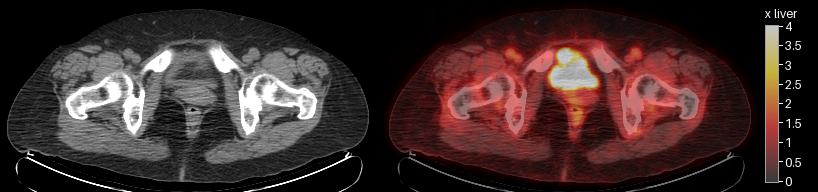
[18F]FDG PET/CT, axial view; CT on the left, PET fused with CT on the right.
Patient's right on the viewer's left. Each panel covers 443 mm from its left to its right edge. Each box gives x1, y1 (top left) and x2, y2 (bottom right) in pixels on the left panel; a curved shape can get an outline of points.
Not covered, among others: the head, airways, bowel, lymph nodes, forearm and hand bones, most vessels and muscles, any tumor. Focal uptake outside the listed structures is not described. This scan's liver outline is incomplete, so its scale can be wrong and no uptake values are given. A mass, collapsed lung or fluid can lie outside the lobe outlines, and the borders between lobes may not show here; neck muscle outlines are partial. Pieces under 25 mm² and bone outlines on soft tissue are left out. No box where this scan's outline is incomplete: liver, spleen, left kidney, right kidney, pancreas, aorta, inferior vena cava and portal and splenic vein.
Pelvis.
| Structure | Location |
|---|---|
| urinary bladder | x1=166 y1=50 x2=216 y2=87 |
| left femoral artery | x1=250 y1=48 x2=259 y2=58 |
| right femoral artery | x1=123 y1=49 x2=131 y2=58 |
| left femoral vein | x1=243 y1=53 x2=252 y2=62 |
| right femoral vein | x1=131 y1=54 x2=139 y2=62 |
| left gluteus maximus | x1=208 y1=122 x2=310 y2=163 |
| right gluteus maximus | x1=61 y1=119 x2=166 y2=159 |
| left iliopsoas | x1=262 y1=52 x2=292 y2=82 |
| right iliopsoas | x1=98 y1=52 x2=122 y2=70 |
| left acetabulum and ischium | x1=239 y1=88 x2=261 y2=134 |
| left superior pubic ramus | x1=216 y1=49 x2=234 y2=72 |
| right ischium | x1=123 y1=88 x2=144 y2=133 |
| right superior pubic ramus | x1=145 y1=50 x2=170 y2=71 |
| left femur | x1=249 y1=73 x2=316 y2=118 |
| right femur | x1=66 y1=72 x2=132 y2=119 |